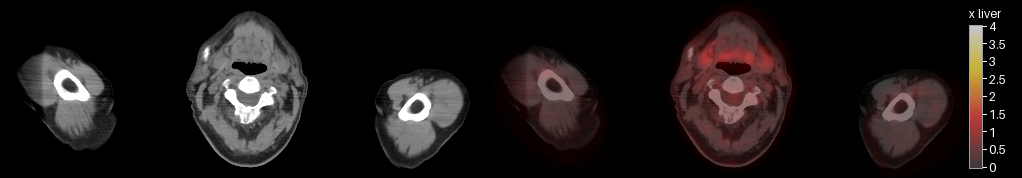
[18F]FDG PET/CT, axial slice; left: CT; right: fused PET/CT.
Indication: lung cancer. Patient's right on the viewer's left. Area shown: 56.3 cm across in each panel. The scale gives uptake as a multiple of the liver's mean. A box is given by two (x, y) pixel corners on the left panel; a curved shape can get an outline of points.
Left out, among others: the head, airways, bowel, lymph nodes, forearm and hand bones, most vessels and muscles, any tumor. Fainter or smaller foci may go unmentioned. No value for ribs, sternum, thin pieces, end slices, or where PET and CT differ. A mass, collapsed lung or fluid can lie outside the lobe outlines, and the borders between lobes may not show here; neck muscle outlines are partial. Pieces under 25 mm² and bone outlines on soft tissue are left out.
The slice passes through the upper neck.
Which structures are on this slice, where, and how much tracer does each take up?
On this slice:
- Left humerus: (399, 93)-(430, 121); mean uptake 0.3 times the liver's
- Right humerus: (54, 70)-(88, 100); mean uptake 0.2 times the liver's
- Cervical vertebra: (239, 77)-(258, 92) and (223, 80)-(229, 87) and outline (272, 87) (275, 90) (270, 95) (272, 102) (261, 106) (258, 114) (246, 123) (241, 122) (241, 118) (235, 113) (235, 106) (225, 96) (231, 90) (239, 103) (245, 107) (254, 107); mean uptake 0.4 times the liver's